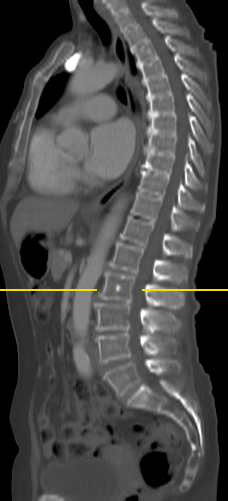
Sagittal CT along the spine; the yellow line, broken over the vertebra, marks the level of the next picture.
The slice is at L2.
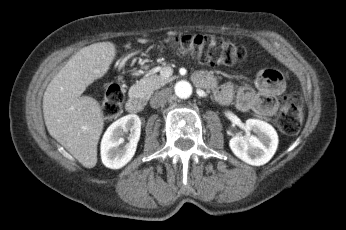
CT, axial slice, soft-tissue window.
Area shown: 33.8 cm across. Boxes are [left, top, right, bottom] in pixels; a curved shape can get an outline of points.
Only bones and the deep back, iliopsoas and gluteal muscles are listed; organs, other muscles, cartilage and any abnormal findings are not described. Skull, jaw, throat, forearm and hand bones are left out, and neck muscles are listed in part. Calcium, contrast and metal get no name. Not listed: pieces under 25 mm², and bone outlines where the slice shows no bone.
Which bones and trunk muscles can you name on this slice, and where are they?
[{"structure": "L2", "location": "outline 176,108 195,111 201,125 201,141 207,148 226,157 210,155 205,158 199,153 191,153 187,159 186,184 184,165 178,153 156,156 147,161 142,159 167,144 167,116"}, {"structure": "left rib 11", "location": "[288, 139, 298, 150]"}, {"structure": "right rib 11", "location": "[58, 145, 78, 161]"}, {"structure": "left paraspinal muscles", "location": "[191, 160, 252, 199]"}, {"structure": "right paraspinal muscles", "location": "[119, 162, 181, 204]"}, {"structure": "left psoas muscle", "location": "[204, 111, 223, 147]"}, {"structure": "right psoas muscle", "location": "[145, 117, 158, 150]"}]